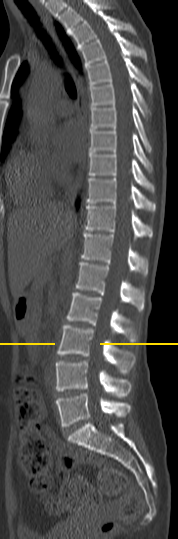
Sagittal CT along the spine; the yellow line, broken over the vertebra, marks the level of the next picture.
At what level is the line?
Level: L3.
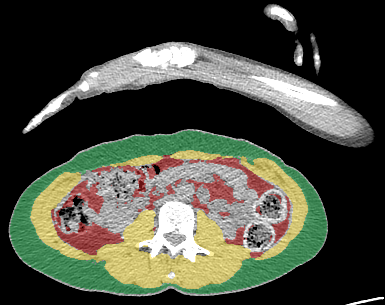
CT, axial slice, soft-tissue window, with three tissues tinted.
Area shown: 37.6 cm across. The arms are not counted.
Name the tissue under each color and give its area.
Red: visceral fat, 47 cm²
Yellow: skeletal muscle, 103 cm²
Green: subcutaneous fat, 115 cm²